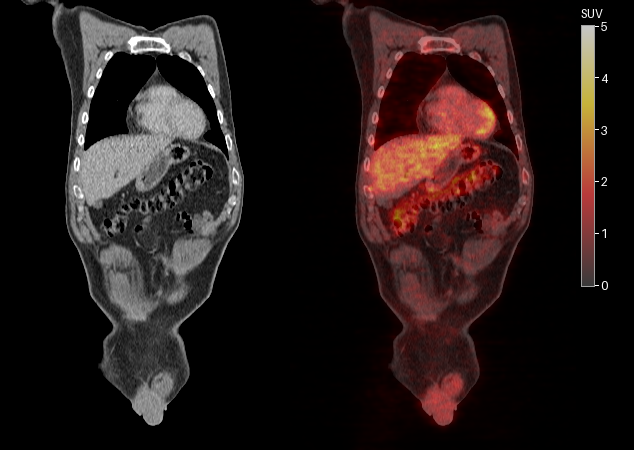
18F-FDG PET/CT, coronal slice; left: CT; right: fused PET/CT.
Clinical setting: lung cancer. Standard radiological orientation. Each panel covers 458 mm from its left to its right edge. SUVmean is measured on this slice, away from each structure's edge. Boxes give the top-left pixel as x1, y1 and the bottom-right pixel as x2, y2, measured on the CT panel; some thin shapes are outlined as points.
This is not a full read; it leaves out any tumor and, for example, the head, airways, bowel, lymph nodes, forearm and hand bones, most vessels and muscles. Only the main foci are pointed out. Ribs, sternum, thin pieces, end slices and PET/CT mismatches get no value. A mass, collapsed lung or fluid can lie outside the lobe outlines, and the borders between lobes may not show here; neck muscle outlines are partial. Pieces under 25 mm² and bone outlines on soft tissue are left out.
The plane lies in the front part of the trunk.
[{"structure": "gallbladder", "location": "x1=94 y1=199 x2=102 y2=207"}, {"structure": "liver", "location": "x1=80 y1=135 x2=171 y2=203", "uptake": "SUVmean 2.2"}, {"structure": "right middle lobe", "location": "x1=84 y1=94 x2=135 y2=147", "uptake": "SUVmean 0.6"}, {"structure": "left upper lobe", "location": "outline 159,56 170,56 171,58 174,56 195,67 198,71 212,99 219,130 226,146 226,155 212,141 204,138 204,135 211,130 211,124 206,112 199,103 182,93 159,72 157,65", "uptake": "SUVmean 0.4"}, {"structure": "right upper lobe", "location": "x1=93 y1=54 x2=154 y2=100", "uptake": "SUVmean 0.5"}, {"structure": "stomach", "location": "x1=135 y1=144 x2=189 y2=190", "uptake": "SUVmean 1.2"}, {"structure": "myocardium", "location": "x1=168 y1=97 x2=206 y2=140", "uptake": "SUVmean 1.7"}, {"structure": "left ventricle", "location": "x1=177 y1=103 x2=200 y2=134", "uptake": "SUVmean 1.9"}, {"structure": "right ventricle", "location": "x1=138 y1=84 x2=179 y2=136", "uptake": "SUVmean 1.5"}, {"structure": "sternum", "location": "x1=130 y1=37 x2=168 y2=51"}, {"structure": "right ribs", "location": "x1=105 y1=52 x2=112 y2=59 and x1=97 y1=69 x2=100 y2=78 and x1=88 y1=86 x2=93 y2=96 and x1=82 y1=112 x2=87 y2=123 and x1=78 y1=135 x2=83 y2=145 and x1=74 y1=157 x2=79 y2=170 and x1=74 y1=186 x2=80 y2=196"}, {"structure": "left ribs", "location": "x1=181 y1=52 x2=189 y2=59 and x1=197 y1=67 x2=203 y2=76 and x1=208 y1=84 x2=213 y2=96 and x1=217 y1=111 x2=221 y2=123 and x1=225 y1=135 x2=230 y2=149 and x1=232 y1=167 x2=238 y2=183"}]